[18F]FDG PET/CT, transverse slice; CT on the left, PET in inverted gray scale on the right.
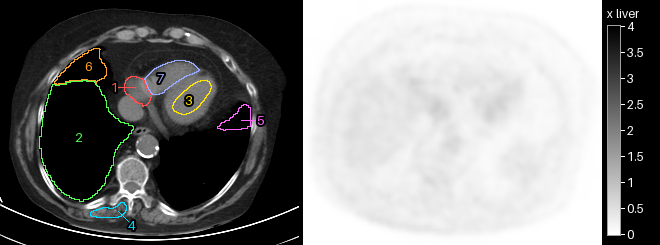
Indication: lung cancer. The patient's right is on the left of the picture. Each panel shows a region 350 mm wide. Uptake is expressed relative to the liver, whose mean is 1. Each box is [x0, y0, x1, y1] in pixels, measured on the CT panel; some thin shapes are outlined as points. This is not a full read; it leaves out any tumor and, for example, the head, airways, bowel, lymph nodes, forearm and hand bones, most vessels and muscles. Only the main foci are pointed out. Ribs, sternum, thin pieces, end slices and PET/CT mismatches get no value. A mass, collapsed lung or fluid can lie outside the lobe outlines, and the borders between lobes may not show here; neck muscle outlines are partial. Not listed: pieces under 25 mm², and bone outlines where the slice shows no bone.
Chest.
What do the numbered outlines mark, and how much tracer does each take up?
1: right atrium, mean uptake 0.3 times the liver's
2: right lower lobe, mean uptake 0.3 times the liver's
3: left ventricle, mean uptake 0.5 times the liver's
4: right deep back muscles, mean uptake 0.3 times the liver's
5: left upper lobe
6: right middle lobe
7: right ventricle, mean uptake 0.4 times the liver's
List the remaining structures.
Left lower lobe: [153, 127, 250, 210]; mean uptake 0.2 times the liver's
Myocardium: [160, 71, 218, 126]; mean uptake 0.4 times the liver's
Aorta: [136, 134, 158, 156]; mean uptake 0.5 times the liver's
Inferior vena cava: [118, 95, 143, 120]
Left deep back muscles: [134, 202, 166, 222]; mean uptake 0.3 times the liver's
Vertebrae (parts of two levels): [110, 158, 150, 207] and [128, 200, 132, 211]; mean uptake 0.4 times the liver's
Right ribs: [48, 70, 58, 83] and [38, 104, 42, 123] and [40, 166, 59, 197] and [87, 198, 105, 208]
Left ribs: [224, 59, 235, 71] and [247, 84, 255, 96] and [250, 117, 255, 134] and [205, 173, 238, 206] and [158, 203, 175, 215]